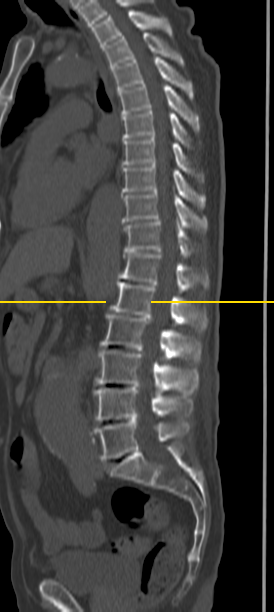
Sagittal CT along the spine; the yellow line, broken over the vertebra, marks the level of the next picture.
The line runs through the body of L1.
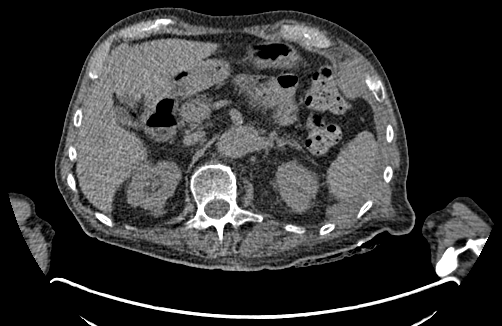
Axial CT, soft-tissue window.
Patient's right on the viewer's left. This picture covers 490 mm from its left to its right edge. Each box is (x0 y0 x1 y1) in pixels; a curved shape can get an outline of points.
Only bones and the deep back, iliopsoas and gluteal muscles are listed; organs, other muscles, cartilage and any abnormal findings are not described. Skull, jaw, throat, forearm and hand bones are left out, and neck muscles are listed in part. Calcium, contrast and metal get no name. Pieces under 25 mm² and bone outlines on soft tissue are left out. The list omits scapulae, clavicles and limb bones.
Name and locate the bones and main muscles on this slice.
On this slice:
L1 vertebra: (188 164 262 239)
Left 7th rib: (366 81 384 100)
Left 8th rib: (388 126 391 140)
Left 9th rib: (385 167 391 180)
Left 10th rib: (358 201 371 215)
Left 11th rib: (321 224 333 234)
Left 12th rib: (286 226 303 232)
Right 8th rib: (74 110 80 125)
Right 9th rib: (69 147 76 158)
Right 10th rib: (67 175 74 188)
Right 11th rib: (95 213 111 225)
Left deep back muscles: (228 224 293 257)
Right deep back muscles: (157 232 217 254)
Right psoas: (186 203 191 209)